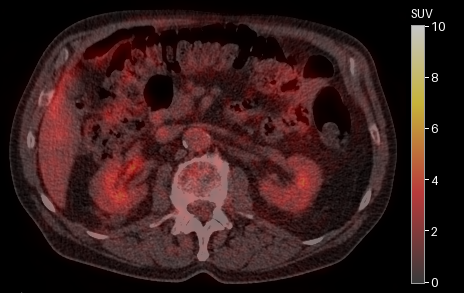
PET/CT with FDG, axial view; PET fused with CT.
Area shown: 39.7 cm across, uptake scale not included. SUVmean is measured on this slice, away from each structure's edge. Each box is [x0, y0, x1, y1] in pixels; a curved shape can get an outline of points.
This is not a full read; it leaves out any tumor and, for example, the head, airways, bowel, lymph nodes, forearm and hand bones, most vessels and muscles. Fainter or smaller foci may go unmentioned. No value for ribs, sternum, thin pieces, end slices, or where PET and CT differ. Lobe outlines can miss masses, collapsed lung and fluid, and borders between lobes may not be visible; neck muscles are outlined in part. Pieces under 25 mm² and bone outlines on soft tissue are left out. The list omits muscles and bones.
Abdominal level.
Anatomy and uptake:
Gallbladder: [61, 77, 80, 96]
Left kidney: [260, 154, 322, 210]; SUVmean about 2.5
Right kidney: [89, 157, 147, 213]; SUVmean about 2.6
Liver: [38, 92, 80, 207]; SUVmean about 2.1
Pancreas: [164, 91, 193, 118]; SUVmean about 1.3
Aorta: [183, 126, 208, 150]; SUVmean about 1.9
Inferior vena cava: [155, 125, 179, 142]; SUVmean about 1.9